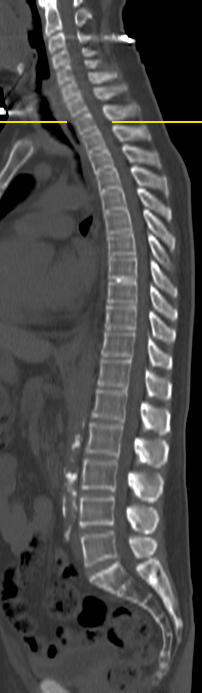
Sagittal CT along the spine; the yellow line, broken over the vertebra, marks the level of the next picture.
The line crosses the T1 vertebral body.
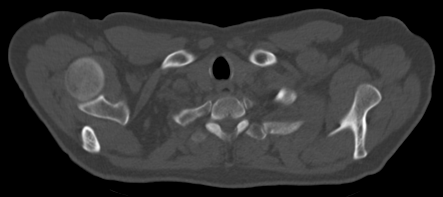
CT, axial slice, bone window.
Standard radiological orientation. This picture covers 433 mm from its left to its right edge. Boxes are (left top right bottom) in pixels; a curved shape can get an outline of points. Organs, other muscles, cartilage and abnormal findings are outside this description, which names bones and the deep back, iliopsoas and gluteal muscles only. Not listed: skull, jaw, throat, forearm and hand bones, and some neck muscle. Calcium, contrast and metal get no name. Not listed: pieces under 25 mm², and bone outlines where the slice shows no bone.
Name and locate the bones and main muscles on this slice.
| Structure | Location |
|---|---|
| T1 vertebra | (210 97 245 119) and (206 123 229 140) and (233 126 246 136) |
| part of T2 | (247 123 266 139) and (193 132 205 140) and (236 120 248 127) |
| left 1st rib | (275 89 295 104) |
| left 2nd rib | (262 121 300 133) |
| right 1st rib | (173 103 208 125) |
| left clavicle | (248 49 277 66) |
| right clavicle | (161 50 195 69) |
| right humerus | (65 57 104 101) |
| left scapula | (332 83 381 159) |
| right scapula | (75 92 128 124) and (80 124 100 152) |
| left deep back muscles | (235 137 266 164) |
| right deep back muscles | (192 137 223 162) |